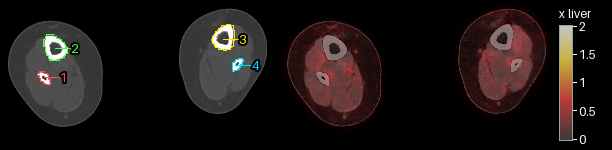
PET/CT with FDG, axial slice (bone window); left: CT; right: fused PET/CT.
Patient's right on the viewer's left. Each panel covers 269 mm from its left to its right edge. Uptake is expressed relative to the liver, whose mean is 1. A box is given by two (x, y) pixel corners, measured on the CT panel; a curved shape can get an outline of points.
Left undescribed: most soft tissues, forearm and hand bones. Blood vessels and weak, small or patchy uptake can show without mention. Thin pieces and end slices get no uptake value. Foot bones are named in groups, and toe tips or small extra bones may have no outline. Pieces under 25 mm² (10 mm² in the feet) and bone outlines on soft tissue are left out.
Lower legs.
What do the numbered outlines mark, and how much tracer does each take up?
1: right fibula
2: right tibia, about 0.1 x liver
3: left tibia, about 0.1 x liver
4: left fibula